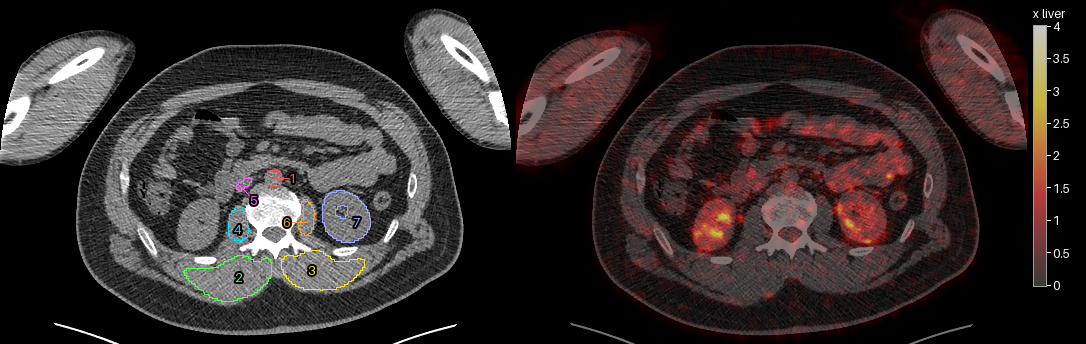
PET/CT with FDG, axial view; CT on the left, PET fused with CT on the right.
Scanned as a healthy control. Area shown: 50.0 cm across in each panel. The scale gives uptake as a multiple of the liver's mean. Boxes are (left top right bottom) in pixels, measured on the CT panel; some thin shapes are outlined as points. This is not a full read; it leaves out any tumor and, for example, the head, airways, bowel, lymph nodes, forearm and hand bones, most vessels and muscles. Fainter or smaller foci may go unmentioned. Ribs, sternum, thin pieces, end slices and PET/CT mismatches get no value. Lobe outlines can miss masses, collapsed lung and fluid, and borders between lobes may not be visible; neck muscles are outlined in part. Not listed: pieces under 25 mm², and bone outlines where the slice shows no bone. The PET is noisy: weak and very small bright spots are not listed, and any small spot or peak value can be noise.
Abdominal level.
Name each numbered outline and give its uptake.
1: aorta, mean uptake 0.4 times the liver's
2: right deep back muscles, mean uptake 0.1 times the liver's
3: left deep back muscles, mean uptake 0.1 times the liver's
4: right psoas, mean uptake 0.1 times the liver's
5: inferior vena cava
6: left psoas, mean uptake 0.1 times the liver's
7: left kidney, mean uptake 1.1 times the liver's
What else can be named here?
Right kidney: (176 198 218 249); mean uptake 1.5 times the liver's
Vertebra: (240 193 310 257); mean uptake 0.3 times the liver's
Right ribs: (120 174 128 190) and (138 224 156 254) and (195 258 216 263)
Left ribs: (408 174 416 197) and (385 219 397 241) and (334 247 356 255)
On PET there is increased uptake at (329 219 337 227), in or next to the left kidney (peak uptake 3.0 times the liver's mean). On PET there is increased uptake at (193 228 206 237) and (202 213 213 221), in or next to the right kidney (brightest of these: peak uptake 3.4 times the liver's mean).